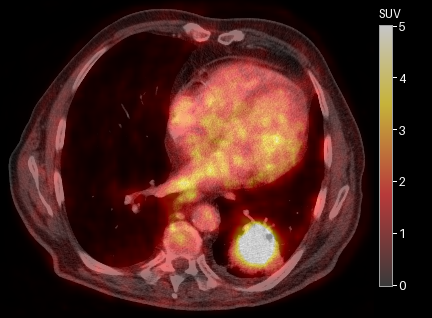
18F-FDG PET/CT, axial view; fused image.
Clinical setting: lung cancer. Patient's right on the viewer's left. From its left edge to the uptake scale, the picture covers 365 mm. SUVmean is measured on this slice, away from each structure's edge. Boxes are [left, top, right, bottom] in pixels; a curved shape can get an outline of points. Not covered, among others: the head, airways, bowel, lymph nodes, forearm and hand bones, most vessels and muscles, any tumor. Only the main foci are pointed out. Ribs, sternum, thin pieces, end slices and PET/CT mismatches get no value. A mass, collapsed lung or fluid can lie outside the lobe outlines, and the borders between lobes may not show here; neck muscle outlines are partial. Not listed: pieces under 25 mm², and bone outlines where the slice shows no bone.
Thoracic level.
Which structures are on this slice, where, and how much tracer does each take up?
Outlined structures:
Left lower lobe: [214, 180, 320, 278]; SUVmean 0.9
Right lower lobe: [63, 157, 173, 267]; SUVmean 0.5
Right middle lobe: [61, 34, 193, 174]; SUVmean 0.4
Left upper lobe: [281, 97, 323, 187]; SUVmean 0.7
Myocardium: outline 281,78 290,78 305,91 310,121 293,164 276,176 258,177 252,169 276,162 294,141 301,114 297,91 291,87 277,88 243,121 229,124 222,131 221,122 252,92; SUVmean 2.2
Left atrium: [181, 138, 251, 187]; SUVmean 2.6
Right atrium: [166, 85, 216, 153]; SUVmean 2.0
Left ventricle: [223, 88, 300, 168]; SUVmean 2.4
Right ventricle: [200, 62, 285, 122]; SUVmean 1.9
Aorta: [192, 205, 219, 230]; SUVmean 1.9
Left deep back muscles: [180, 280, 220, 301]; SUVmean 0.6
Right deep back muscles: [129, 279, 169, 296]; SUVmean 0.6
Left scapula: [330, 186, 348, 217]
Right scapula: [28, 157, 51, 213]
Sternum: [195, 27, 231, 44]
Vertebrae (parts of two levels): outline 167,254 171,254 174,257 169,260 173,270 161,270 156,281 147,282 146,275 152,269 162,265 166,261 and [186, 262, 197, 273] and [170, 274, 185, 290] and [197, 275, 209, 290]
Right ribs: [72, 49, 105, 90] and [57, 120, 65, 151] and [55, 172, 63, 207] and [138, 252, 163, 277] and [81, 254, 122, 274]
Left ribs: [309, 74, 328, 117] and [324, 137, 331, 167] and [315, 189, 325, 218] and outline 300,251 296,264 273,287 265,290 235,288 248,288 265,282 and [197, 255, 219, 286]
Focal uptake in the chest, left of the midline, at [236, 222, 276, 266]: peak above SUV 5, the top of the scale.